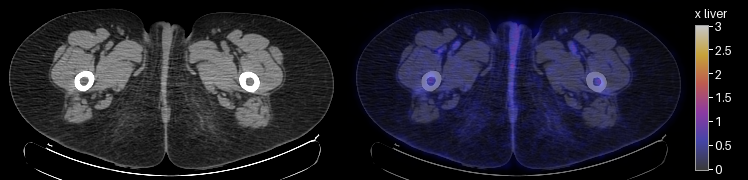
[18F]FDG PET/CT, axial view; left: CT; right: fused PET/CT.
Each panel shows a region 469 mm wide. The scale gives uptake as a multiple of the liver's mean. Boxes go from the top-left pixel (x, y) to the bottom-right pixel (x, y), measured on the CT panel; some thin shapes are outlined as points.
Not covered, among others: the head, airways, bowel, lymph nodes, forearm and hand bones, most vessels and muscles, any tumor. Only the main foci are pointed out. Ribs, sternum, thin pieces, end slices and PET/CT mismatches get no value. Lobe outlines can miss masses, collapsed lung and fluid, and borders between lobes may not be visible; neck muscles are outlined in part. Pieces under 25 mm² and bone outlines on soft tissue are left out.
Level of the upper thighs, below the pelvic bones.
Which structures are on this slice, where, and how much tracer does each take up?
[{"structure": "left gluteus maximus", "location": "(238, 99) to (267, 125)", "uptake": "mean uptake 0.2 times the liver's"}, {"structure": "right gluteus maximus", "location": "(68, 100) to (89, 120)", "uptake": "mean uptake 0.2 times the liver's"}, {"structure": "left femur", "location": "(239, 72) to (259, 91)", "uptake": "mean uptake 0.5 times the liver's"}, {"structure": "right femur", "location": "(74, 71) to (93, 90)", "uptake": "mean uptake 0.6 times the liver's"}]